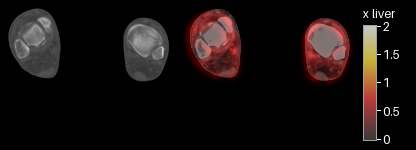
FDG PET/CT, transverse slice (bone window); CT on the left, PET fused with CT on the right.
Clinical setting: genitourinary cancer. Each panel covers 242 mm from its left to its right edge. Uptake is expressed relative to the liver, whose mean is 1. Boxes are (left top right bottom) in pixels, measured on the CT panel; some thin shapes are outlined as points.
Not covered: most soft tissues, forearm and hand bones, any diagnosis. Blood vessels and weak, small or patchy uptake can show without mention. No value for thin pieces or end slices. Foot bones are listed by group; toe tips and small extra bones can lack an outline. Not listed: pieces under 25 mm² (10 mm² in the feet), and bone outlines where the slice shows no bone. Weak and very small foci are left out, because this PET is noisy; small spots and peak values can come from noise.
The slice passes through the ankles or feet.
The left fibula is at (151 46 164 59), about 0.2 x liver. The right fibula is at (15 38 29 58), about 0.2 x liver. The left tibia is at (127 24 161 57), about 0.1 x liver. Right tibia, (36 17 51 33) and (19 24 27 35), about 0.4 x liver. The right tarsal bones are at (20 21 46 49), about 0.2 x liver.